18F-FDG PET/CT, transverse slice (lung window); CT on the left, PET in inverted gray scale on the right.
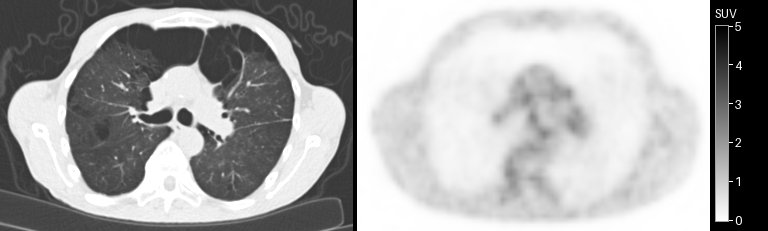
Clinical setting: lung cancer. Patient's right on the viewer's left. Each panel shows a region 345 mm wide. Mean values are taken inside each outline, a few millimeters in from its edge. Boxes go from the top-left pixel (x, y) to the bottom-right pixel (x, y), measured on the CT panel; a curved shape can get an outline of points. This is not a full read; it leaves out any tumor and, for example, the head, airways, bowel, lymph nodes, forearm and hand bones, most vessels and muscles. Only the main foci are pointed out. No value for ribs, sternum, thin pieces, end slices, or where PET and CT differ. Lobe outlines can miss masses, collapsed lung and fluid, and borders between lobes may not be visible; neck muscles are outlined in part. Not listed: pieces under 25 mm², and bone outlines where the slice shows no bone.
Chest.
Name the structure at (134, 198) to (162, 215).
Right deep back muscles, SUVmean about 0.9.
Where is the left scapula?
Outline (309, 136) (317, 136) (319, 144) (306, 151) (293, 174) (268, 197) (267, 194) (274, 190) (293, 170) (304, 152).
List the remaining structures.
Aorta: (166, 65) to (199, 97) and (178, 127) to (202, 154); SUVmean about 1.4
Left upper lobe: (211, 27) to (294, 135); SUVmean about 0.3
Left lower lobe: (191, 118) to (291, 200); SUVmean about 0.4
Sternum: (157, 12) to (214, 25)
Pulmonary artery: (195, 95) to (231, 135); SUVmean about 1.4
Left deep back muscles: (172, 201) to (199, 215); SUVmean about 0.8
Right upper lobe: (65, 38) to (157, 147) and (159, 65) to (170, 75); SUVmean about 0.3
Left ribs: (257, 30) to (276, 52) and (292, 81) to (299, 95) and (294, 115) to (299, 129) and (283, 145) to (291, 160) and (264, 173) to (276, 189) and (184, 173) to (200, 192) and (226, 201) to (253, 209)
Right ribs: (97, 28) to (116, 46) and (66, 72) to (76, 86) and (58, 107) to (65, 123) and (61, 139) to (68, 155) and (69, 165) to (79, 180) and (131, 179) to (148, 195) and (86, 195) to (113, 204)
Right lower lobe: (71, 125) to (171, 196); SUVmean about 0.3
Vertebrae (parts of two levels): (149, 142) to (186, 169) and outline (158, 173) (166, 173) (162, 179) (166, 192) (173, 192) (177, 184) (177, 178) (172, 173) (180, 173) (183, 188) (193, 193) (199, 204) (192, 204) (177, 195) (157, 195) (138, 204) (138, 198) (154, 188) and (164, 198) to (171, 209); SUVmean about 1.6
Right scapula: outline (34, 124) (41, 124) (46, 128) (57, 164) (71, 185) (68, 185) (59, 174) (44, 139) (34, 134) (32, 130)